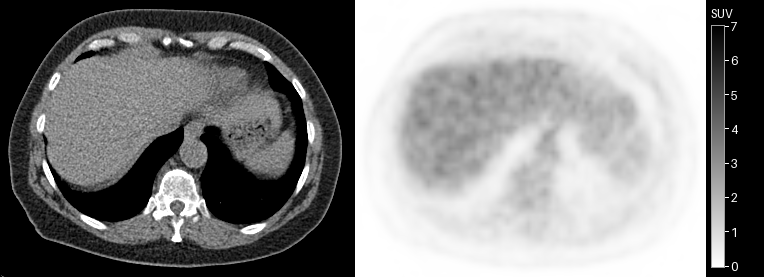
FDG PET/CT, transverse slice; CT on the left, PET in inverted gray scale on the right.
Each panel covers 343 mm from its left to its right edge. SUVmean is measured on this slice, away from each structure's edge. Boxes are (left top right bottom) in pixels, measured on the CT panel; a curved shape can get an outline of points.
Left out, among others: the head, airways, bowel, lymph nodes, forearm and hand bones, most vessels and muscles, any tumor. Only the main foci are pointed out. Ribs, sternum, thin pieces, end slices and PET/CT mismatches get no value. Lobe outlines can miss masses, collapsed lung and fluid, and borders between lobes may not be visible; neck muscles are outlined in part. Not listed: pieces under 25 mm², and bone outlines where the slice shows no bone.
Lower chest and upper abdomen.
| Structure | Location | Uptake |
|---|---|---|
| liver | (45 52 239 188) | SUVmean 2.6 |
| left lower lobe | outline 294,92 301,99 307,145 301,175 290,196 276,212 259,221 231,222 215,215 203,195 202,174 209,153 203,134 210,131 221,148 224,154 222,176 228,182 235,185 279,182 288,175 299,155 302,131 299,112 289,95 | SUVmean 0.6 |
| right lower lobe | outline 180,128 181,142 154,172 147,202 128,218 109,221 86,215 68,201 55,181 59,180 74,193 104,191 121,182 157,140 | SUVmean 0.5 |
| right middle lobe | (81 51 91 56) | - |
| left upper lobe | (266 63 296 93) | - |
| spleen | (246 129 294 176) | SUVmean 1.5 |
| stomach | (222 97 281 156) | SUVmean 1.9 |
| aorta | (178 139 207 167) | SUVmean 1.9 |
| inferior vena cava | (151 122 177 136) | - |
| left deep back muscles | (182 220 236 245) | SUVmean 0.7 |
| right deep back muscles | (115 217 171 241) | SUVmean 0.7 |
| vertebrae (parts of two levels) | (152 169 197 219) and (172 220 182 241) | SUVmean 1.7 |
| right ribs | (49 72 59 88) and (37 114 44 130) and (43 160 53 185) and (144 197 155 212) and (80 214 105 227) | - |
| left ribs | (292 79 304 96) and (308 122 313 141) and (297 165 308 192) and (198 199 207 213) and (242 223 265 233) | - |